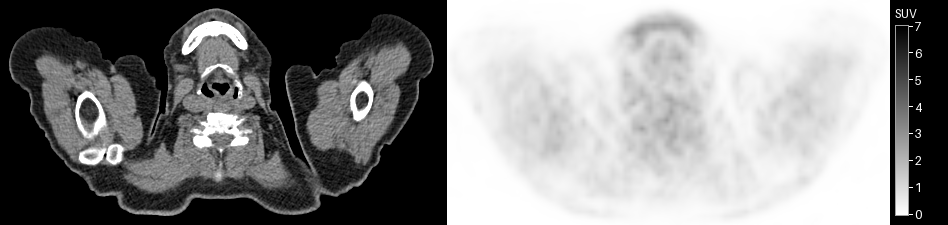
18F-FDG PET/CT, axial slice; left: CT; right: PET, darker meaning more uptake.
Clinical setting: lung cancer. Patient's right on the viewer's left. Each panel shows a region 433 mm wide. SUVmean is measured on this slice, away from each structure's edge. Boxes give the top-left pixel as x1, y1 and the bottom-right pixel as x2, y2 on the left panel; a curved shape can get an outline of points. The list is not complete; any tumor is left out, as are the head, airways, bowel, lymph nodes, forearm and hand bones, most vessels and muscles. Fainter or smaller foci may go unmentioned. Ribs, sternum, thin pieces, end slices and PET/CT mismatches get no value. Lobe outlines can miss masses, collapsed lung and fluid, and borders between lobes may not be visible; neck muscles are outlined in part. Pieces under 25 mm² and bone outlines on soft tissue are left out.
Level of the lower cervical spine.
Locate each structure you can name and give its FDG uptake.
Structures:
- Left paraspinal muscles (part): x1=227 y1=148 x2=249 y2=172; mean SUV 1.0
- Right paraspinal muscles (part): x1=184 y1=148 x2=214 y2=172; mean SUV 1.3
- Right clavicle: x1=106 y1=145 x2=124 y2=163
- Left humerus: x1=350 y1=81 x2=372 y2=121; mean SUV 1.2
- Right humerus: x1=76 y1=91 x2=107 y2=142; mean SUV 1.2
- Right scapula: x1=79 y1=140 x2=107 y2=164; mean SUV 1.2
- Cervical vertebrae (parts of three levels): x1=213 y1=114 x2=229 y2=116 and x1=192 y1=114 x2=251 y2=135 and x1=195 y1=136 x2=203 y2=139 and x1=195 y1=137 x2=211 y2=147 and x1=232 y1=137 x2=247 y2=145; mean SUV 1.9